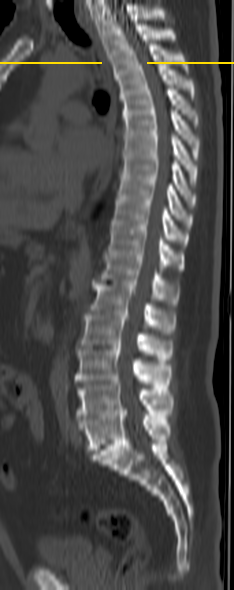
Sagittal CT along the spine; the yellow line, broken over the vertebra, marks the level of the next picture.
The line crosses the T3 vertebral body.
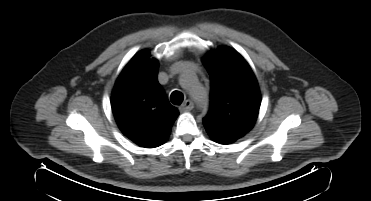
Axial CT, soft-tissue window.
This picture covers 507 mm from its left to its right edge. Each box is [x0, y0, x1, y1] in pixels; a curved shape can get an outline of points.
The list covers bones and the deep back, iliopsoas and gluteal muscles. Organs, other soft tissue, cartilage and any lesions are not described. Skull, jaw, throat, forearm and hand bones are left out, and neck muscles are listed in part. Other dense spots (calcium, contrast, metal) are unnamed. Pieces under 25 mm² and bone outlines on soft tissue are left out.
The T3 vertebra is at [176, 113, 197, 134] and [180, 145, 195, 167]. The part of T4 is at [191, 139, 213, 154] and [163, 140, 183, 155]. Left 2nd rib at [230, 42, 255, 72]. The left 3rd rib is at [258, 97, 267, 121]. Left 4th rib at outline 201,135 206,140 220,145 235,145 249,141 240,150 216,151 204,142. The right 2nd rib is at [117, 47, 138, 72]. Right 3rd rib: [103, 95, 110, 120]. Right 4th rib: outline 115,132 134,146 146,149 156,148 173,140 160,153 136,153 124,147 116,137. Sternum: [165, 30, 206, 54]. Left scapula: outline 291,114 297,114 300,123 287,131 286,141 280,151 280,159 272,158 273,146 266,142 254,147 238,161 246,147 271,135. Right scapula at outline 73,111 85,117 101,136 124,149 133,162 110,145 100,148 102,157 100,161 94,160 93,151 86,143 84,133 67,124 67,119. Left deep back muscles: [191, 151, 213, 167]. The right deep back muscles are at [160, 151, 183, 167].